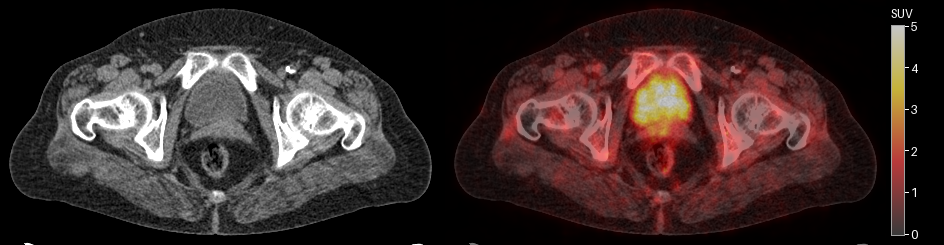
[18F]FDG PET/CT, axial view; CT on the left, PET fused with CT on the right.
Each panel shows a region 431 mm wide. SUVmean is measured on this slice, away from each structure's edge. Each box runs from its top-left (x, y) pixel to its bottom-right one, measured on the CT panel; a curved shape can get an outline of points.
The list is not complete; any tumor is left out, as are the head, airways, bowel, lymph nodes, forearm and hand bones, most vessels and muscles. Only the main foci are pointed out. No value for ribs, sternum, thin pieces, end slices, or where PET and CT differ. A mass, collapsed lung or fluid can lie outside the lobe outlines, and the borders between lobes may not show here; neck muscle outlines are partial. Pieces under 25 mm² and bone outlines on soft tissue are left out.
Pelvic level.
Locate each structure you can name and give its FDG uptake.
| Structure | Location | Uptake |
|---|---|---|
| bladder | (185, 71) to (246, 125) | peak above the display maximum of SUV 5 |
| left femoral artery | (286, 65) to (296, 73) | - |
| right femoral artery | (142, 65) to (148, 71) | - |
| left femoral vein | (277, 68) to (285, 78) | - |
| right femoral vein | (149, 63) to (161, 73) | - |
| left gluteus maximus | outline (373, 140) (382, 143) (388, 154) (387, 165) (378, 175) (343, 182) (275, 215) (258, 219) (242, 219) (237, 215) (237, 203) (252, 189) (282, 174) (358, 151) | mean SUV 0.6 |
| right gluteus maximus | outline (62, 139) (98, 149) (170, 180) (190, 197) (195, 215) (191, 218) (160, 215) (98, 179) (62, 167) (54, 158) (55, 149) | mean SUV 0.6 |
| left iliopsoas muscle | (299, 69) to (333, 98) | mean SUV 1.1 |
| right iliopsoas muscle | (111, 69) to (141, 88) | mean SUV 1.1 |
| left acetabulum and ischium | (273, 99) to (308, 167) | mean SUV 1.3 |
| left pubis | (223, 53) to (255, 90) | mean SUV 1.3 |
| right acetabulum and ischium | (134, 96) to (166, 161) | mean SUV 1.3 |
| right pubis | (178, 53) to (217, 87) | mean SUV 1.6 |
| coccyx or lowest sacrum | (212, 191) to (223, 201) | - |
| left femur | (286, 91) to (365, 149) | mean SUV 0.7 |
| right femur | (70, 91) to (152, 139) | mean SUV 0.8 |